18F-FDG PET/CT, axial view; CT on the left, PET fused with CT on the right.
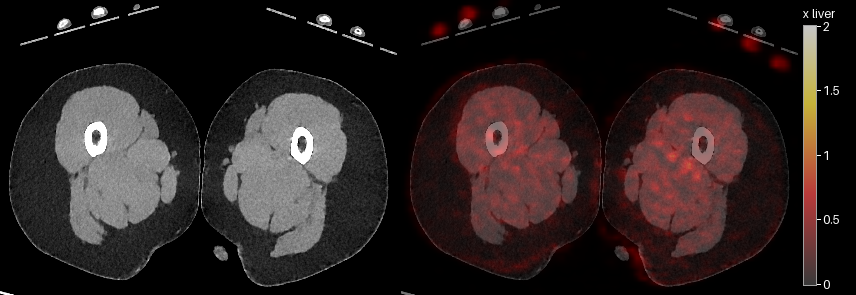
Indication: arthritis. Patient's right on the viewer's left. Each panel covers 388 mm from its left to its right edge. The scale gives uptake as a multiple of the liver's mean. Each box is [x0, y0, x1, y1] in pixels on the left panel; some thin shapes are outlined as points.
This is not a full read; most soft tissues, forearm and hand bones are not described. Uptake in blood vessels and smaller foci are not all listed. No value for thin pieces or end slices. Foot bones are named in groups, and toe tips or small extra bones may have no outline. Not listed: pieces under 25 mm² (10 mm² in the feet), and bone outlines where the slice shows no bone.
Thighs.
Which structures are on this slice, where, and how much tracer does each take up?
| Structure | Location | Uptake |
|---|---|---|
| right gluteus maximus | [89, 228, 94, 235] | - |
| left femur | [291, 126, 313, 163] | mean uptake 0.2 times the liver's |
| right femur | [84, 120, 107, 156] | mean uptake 0.3 times the liver's |